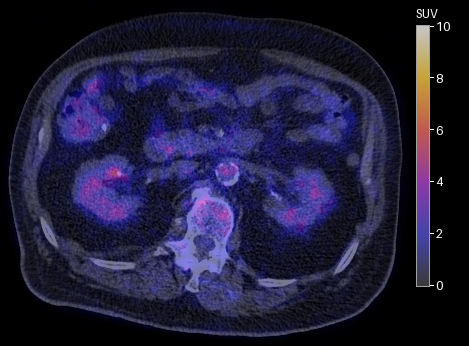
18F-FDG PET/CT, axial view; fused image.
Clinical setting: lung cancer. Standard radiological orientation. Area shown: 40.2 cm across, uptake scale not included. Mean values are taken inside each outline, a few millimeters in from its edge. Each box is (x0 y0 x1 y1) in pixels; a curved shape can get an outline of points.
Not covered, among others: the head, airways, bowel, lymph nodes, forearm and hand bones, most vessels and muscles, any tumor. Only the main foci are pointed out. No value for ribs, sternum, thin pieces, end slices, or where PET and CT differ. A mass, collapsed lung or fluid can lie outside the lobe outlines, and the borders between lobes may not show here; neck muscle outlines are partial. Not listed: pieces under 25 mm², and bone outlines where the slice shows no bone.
Abdominal level.
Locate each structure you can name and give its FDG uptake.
Anatomy and uptake:
- Left kidney: (263 167 332 226); SUVmean 2.2
- Right kidney: (72 155 138 220); SUVmean 2.6
- Pancreas: (168 129 212 156); SUVmean 1.8
- Aorta: (216 161 238 183); SUVmean 2.8
- Inferior vena cava: (173 160 198 173); SUVmean 1.9
- Left deep back muscles: (202 271 268 313); SUVmean 0.9
- Right deep back muscles: (109 260 184 297); SUVmean 0.8
- Vertebrae (parts of two levels): (165 187 233 273) and (182 255 213 291); SUVmean 2.5
- Right ribs: (40 217 56 245) and (91 258 133 268)
- Left ribs: (336 240 358 273) and (259 278 296 285)
On PET there is increased uptake at (109 168 117 177), in or next to the right kidney (peak SUV 5.1 in this picture).